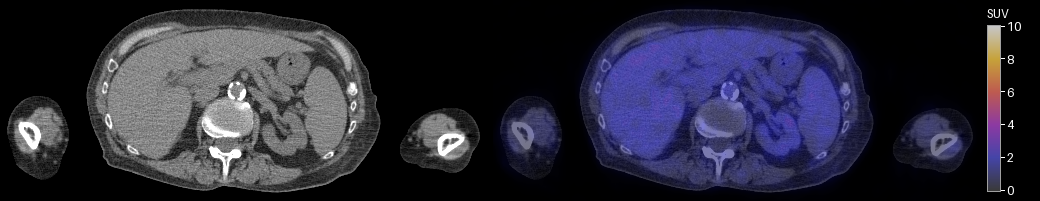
[18F]FDG PET/CT, axial slice; left: CT; right: fused PET/CT.
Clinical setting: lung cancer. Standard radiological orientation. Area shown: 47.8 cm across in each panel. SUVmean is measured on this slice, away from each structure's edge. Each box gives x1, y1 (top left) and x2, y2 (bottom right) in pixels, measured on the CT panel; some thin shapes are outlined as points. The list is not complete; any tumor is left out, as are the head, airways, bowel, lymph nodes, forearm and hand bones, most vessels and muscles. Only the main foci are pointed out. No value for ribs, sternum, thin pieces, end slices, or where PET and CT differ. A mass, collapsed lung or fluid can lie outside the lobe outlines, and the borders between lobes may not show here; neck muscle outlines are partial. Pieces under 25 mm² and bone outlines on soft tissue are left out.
Abdominal level.
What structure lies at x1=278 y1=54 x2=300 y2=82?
Stomach, SUVmean 1.6.
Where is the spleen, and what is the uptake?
At x1=304 y1=68 x2=347 y2=153; SUVmean 1.8.
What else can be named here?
Right ribs: x1=107 y1=60 x2=116 y2=71 and x1=103 y1=83 x2=106 y2=93 and x1=106 y1=115 x2=111 y2=128 and x1=127 y1=146 x2=137 y2=153
Left kidney: x1=261 y1=112 x2=307 y2=154; SUVmean 1.9
Liver: outline 217,29 279,35 301,42 309,49 273,56 235,57 217,63 208,63 193,54 187,68 166,74 170,83 190,88 191,107 187,121 166,154 161,157 143,154 115,127 107,103 115,73 124,60 149,44 and x1=195 y1=76 x2=203 y2=82; SUVmean 1.9
Pancreas: outline 235,58 265,61 273,69 282,91 268,87 263,75 251,67 240,68 225,77 215,74 226,61; SUVmean 1.7
Left humerus: x1=437 y1=133 x2=463 y2=155; SUVmean 0.5
Right deep back muscles: x1=164 y1=160 x2=220 y2=182; SUVmean 0.9
Portal and splenic vein: x1=174 y1=72 x2=203 y2=83 and x1=249 y1=68 x2=268 y2=90
Left deep back muscles: x1=231 y1=158 x2=291 y2=184; SUVmean 0.9
Inferior vena cava: x1=195 y1=78 x2=219 y2=100; SUVmean 1.6
Vertebra: x1=201 y1=117 x2=239 y2=137 and outline 211,146 223,154 228,154 234,149 240,152 239,156 231,157 228,161 225,176 223,174 223,161 219,157 212,156 209,151
Left ribs: x1=348 y1=83 x2=356 y2=94 and x1=351 y1=101 x2=356 y2=110 and x1=349 y1=121 x2=354 y2=133 and x1=323 y1=152 x2=333 y2=157
Left psoas: x1=252 y1=126 x2=257 y2=139
Right humerus: x1=19 y1=122 x2=40 y2=148; SUVmean 0.6
Aorta: x1=228 y1=81 x2=245 y2=97; SUVmean 1.9